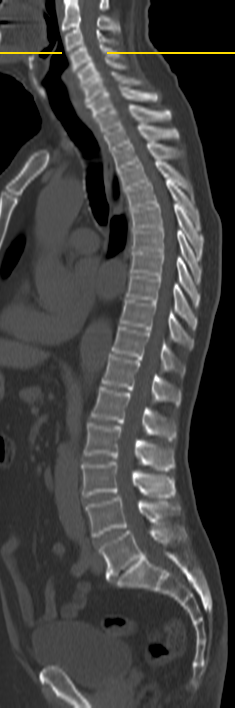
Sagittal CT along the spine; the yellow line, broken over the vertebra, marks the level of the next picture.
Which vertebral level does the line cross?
The line runs through the body of C4.
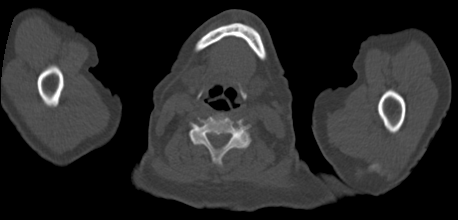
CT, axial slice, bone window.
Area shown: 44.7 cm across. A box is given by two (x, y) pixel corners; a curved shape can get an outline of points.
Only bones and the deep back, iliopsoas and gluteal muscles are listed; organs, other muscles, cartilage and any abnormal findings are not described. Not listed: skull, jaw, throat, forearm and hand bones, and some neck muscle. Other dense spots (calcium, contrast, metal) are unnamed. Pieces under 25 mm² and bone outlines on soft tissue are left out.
C4 at (189, 117)-(250, 163). Left humerus at (378, 89)-(405, 134). Right humerus at (37, 65)-(63, 107). The left scapula is at (370, 163)-(381, 171).